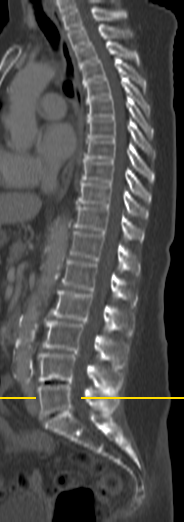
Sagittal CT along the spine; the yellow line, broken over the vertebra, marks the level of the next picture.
Level: L5.
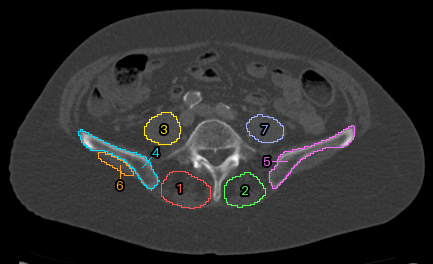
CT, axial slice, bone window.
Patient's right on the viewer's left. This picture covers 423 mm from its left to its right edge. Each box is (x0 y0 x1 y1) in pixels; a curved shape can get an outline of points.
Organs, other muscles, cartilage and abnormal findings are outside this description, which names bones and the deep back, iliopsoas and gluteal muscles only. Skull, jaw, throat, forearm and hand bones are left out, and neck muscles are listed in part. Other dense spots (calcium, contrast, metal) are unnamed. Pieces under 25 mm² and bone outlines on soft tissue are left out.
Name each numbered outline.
1: right deep back muscles
2: left deep back muscles
3: right psoas
4: right ilium
5: left ilium
6: right gluteus medius
7: left psoas
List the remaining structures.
L5 vertebra: outline 212,119 226,123 254,149 248,158 241,155 236,167 220,182 217,201 210,171 203,165 194,167 191,159 181,162 176,156 171,156 189,139 198,123
Left gluteus medius: (297 149 334 171)